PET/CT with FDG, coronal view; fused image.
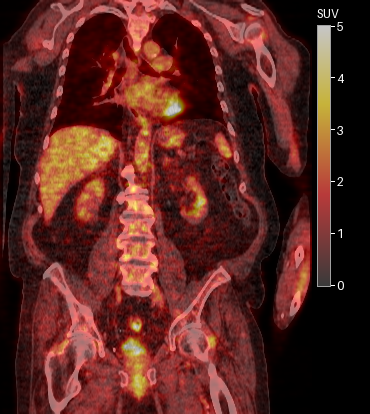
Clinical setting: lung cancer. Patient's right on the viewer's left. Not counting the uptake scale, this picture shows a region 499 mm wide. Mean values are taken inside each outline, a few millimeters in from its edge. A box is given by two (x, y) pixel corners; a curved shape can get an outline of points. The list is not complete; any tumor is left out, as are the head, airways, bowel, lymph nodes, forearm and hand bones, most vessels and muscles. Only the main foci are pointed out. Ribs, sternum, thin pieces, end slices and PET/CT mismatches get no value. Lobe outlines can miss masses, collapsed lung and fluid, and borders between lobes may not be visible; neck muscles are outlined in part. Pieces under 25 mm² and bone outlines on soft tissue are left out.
The plane lies in the middle of the trunk.
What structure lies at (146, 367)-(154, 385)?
Left pubic bone, SUVmean about 1.3.
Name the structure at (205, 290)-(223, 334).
Left gluteus minimus, SUVmean about 0.9.
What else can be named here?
Left lower lobe: (177, 105)-(224, 125); SUVmean about 0.5
Portal and splenic vein: (179, 152)-(184, 156)
Right femur: (45, 335)-(95, 413); SUVmean about 1.0
Aorta: (134, 124)-(151, 171) and (143, 41)-(158, 57); SUVmean about 2.5
Left iliopsoas: outline (157, 217) (159, 217) (166, 239) (173, 245) (180, 257) (185, 288) (192, 281) (199, 279) (205, 272) (212, 270) (207, 282) (192, 301) (180, 314) (175, 316) (169, 308) (164, 288) (158, 276) (159, 259) (157, 247) (155, 246) (157, 243) (157, 230) (155, 229); SUVmean about 1.0
Left gluteus medius: (219, 287)-(240, 329); SUVmean about 1.0
Right adrenal gland: (101, 165)-(105, 168)
Urinary bladder: (130, 339)-(132, 342)
Spleen: (214, 133)-(231, 156); SUVmean about 2.6
Right gluteus medius: (35, 283)-(55, 353); SUVmean about 1.2
Liver: (39, 126)-(116, 220); SUVmean about 2.8
Pancreas: (190, 154)-(193, 156)
Left upper lobe: (153, 15)-(219, 108); SUVmean about 0.6
Right scapula: outline (80, 0) (82, 0) (80, 8) (73, 10) (57, 24) (53, 32) (53, 42) (50, 50) (45, 48) (43, 46) (44, 39) (51, 38) (55, 24) (62, 18) (61, 11) (52, 8) (52, 4) (60, 4) (64, 9) (72, 9) (78, 5); SUVmean about 1.2
Vertebrae (parts of 9 levels): (131, 0)-(138, 3) and (140, 0)-(153, 3) and (115, 0)-(134, 10) and outline (158, 0) (162, 0) (158, 6) (155, 6) (150, 10) (145, 10) (144, 12) (146, 16) (141, 16) (145, 10) (144, 4) (151, 4) (152, 2) (157, 2) and (127, 11)-(148, 33) and (130, 32)-(144, 46) and (126, 174)-(144, 192) and (124, 195)-(150, 213) and (120, 217)-(153, 237) and (119, 242)-(154, 259) and (120, 264)-(156, 287); SUVmean about 2.2
Left iliac artery: (161, 292)-(164, 299)
Left iliac vein: (152, 285)-(162, 306); SUVmean about 2.3
Right ribs: (90, 6)-(125, 18) and (76, 19)-(82, 27) and (66, 34)-(72, 42) and (63, 49)-(67, 57) and (59, 66)-(64, 76) and (56, 86)-(62, 96) and (51, 107)-(56, 119) and (43, 137)-(48, 149) and (35, 172)-(38, 183) and (37, 206)-(41, 213)
Left ilium and acetabulum: outline (219, 266) (222, 266) (229, 275) (229, 280) (214, 286) (205, 298) (199, 313) (199, 323) (201, 324) (199, 329) (190, 329) (183, 332) (181, 336) (176, 336) (174, 349) (169, 349) (169, 328) (173, 320) (188, 308) (188, 305); SUVmean about 1.4
Pulmonary artery: (153, 58)-(168, 72); SUVmean about 2.5
Left humerus: (244, 21)-(274, 87); SUVmean about 1.1
Right gluteus minimus: (51, 296)-(70, 347); SUVmean about 1.1
Right inferior pubic (ischiopubic) ramus: (119, 371)-(128, 387)
Stomach: (157, 126)-(184, 147); SUVmean about 2.3
Left scapula: outline (210, 13) (221, 19) (229, 19) (232, 22) (244, 22) (245, 29) (242, 44) (234, 40) (227, 31) (225, 24) (211, 16) and (242, 4)-(262, 18); SUVmean about 1.1
Left femur: outline (190, 328) (202, 330) (207, 335) (209, 341) (207, 357) (213, 363) (217, 376) (223, 380) (232, 399) (235, 413) (216, 413) (214, 411) (207, 365) (194, 357) (189, 351) (180, 351) (178, 346) (179, 335); SUVmean about 1.0
Right ilium and acetabulum: outline (52, 262) (59, 264) (64, 280) (74, 297) (88, 307) (103, 348) (104, 355) (102, 357) (98, 353) (98, 348) (94, 347) (91, 342) (83, 338) (70, 338) (68, 336) (72, 323) (68, 302) (62, 292) (51, 282) (50, 278) (43, 278) (45, 270) (48, 269); SUVmean about 1.4
Left ribs: (160, 2)-(175, 10) and (150, 15)-(154, 21) and (192, 21)-(199, 27) and (204, 34)-(211, 40) and (210, 49)-(217, 57) and (214, 66)-(220, 74) and (216, 82)-(222, 91) and (220, 101)-(227, 113) and (228, 124)-(234, 136) and (235, 150)-(238, 162) and (239, 182)-(245, 192)
Right upper lobe: (63, 13)-(125, 91); SUVmean about 0.7
Right iliac vein: (116, 287)-(118, 291)
Left kidney: (180, 176)-(207, 224); SUVmean about 2.3
Left adrenal gland: (162, 154)-(170, 164)
Right lower lobe: (51, 79)-(121, 139); SUVmean about 0.7
Left atrium: (127, 82)-(159, 108); SUVmean about 2.8
Right iliopsoas: (68, 204)-(117, 310); SUVmean about 1.1
Right kidney: (76, 176)-(104, 222); SUVmean about 2.2
Sacrum: (126, 288)-(146, 295)
Myocardium: (165, 101)-(176, 111); peak over SUV 5, where the scale ends
On PET there is increased uptake at (123, 341)-(143, 353), in or next to the urinary bladder (peak over SUV 5, where the scale ends). On PET there is increased uptake at (197, 200)-(201, 205), in or next to the left kidney (peak SUV 4.6 in this picture).
Further areas of uptake in the abdomen or pelvis: (133, 324)-(138, 329); peak over SUV 5, where the scale ends.